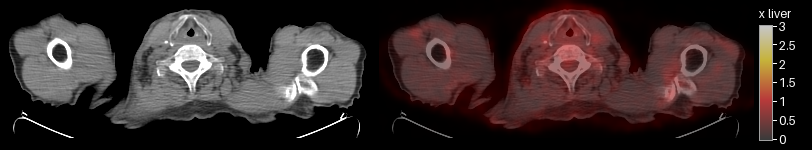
18F-FDG PET/CT, axial view; left: CT; right: fused PET/CT.
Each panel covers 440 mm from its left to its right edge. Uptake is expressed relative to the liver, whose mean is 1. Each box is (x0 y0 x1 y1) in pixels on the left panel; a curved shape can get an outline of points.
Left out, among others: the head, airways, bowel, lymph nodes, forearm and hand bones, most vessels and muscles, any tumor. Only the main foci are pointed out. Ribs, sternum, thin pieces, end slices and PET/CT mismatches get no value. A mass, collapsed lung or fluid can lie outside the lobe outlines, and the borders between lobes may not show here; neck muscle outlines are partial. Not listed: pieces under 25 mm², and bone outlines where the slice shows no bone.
Lower neck.
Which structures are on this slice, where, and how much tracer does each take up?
The left deep back muscles (part) are at (199 77 216 97), mean uptake 0.3 times the liver's. Right deep back muscles (part) (162 78 183 99): mean uptake 0.4 times the liver's. Left clavicle at (282 83 296 99). Left humerus, (300 44 327 79), mean uptake 0.2 times the liver's. The right humerus is at (47 38 71 68), mean uptake 0.2 times the liver's. Left scapula at (295 76 315 93). Vertebrae (parts of two levels): outline 192,45 221,60 213,62 201,73 194,89 190,90 179,73 157,62 172,57 184,46 and (217 65 222 72) and (157 68 164 75).